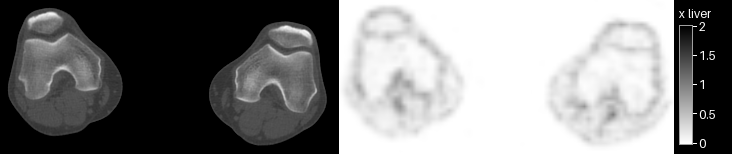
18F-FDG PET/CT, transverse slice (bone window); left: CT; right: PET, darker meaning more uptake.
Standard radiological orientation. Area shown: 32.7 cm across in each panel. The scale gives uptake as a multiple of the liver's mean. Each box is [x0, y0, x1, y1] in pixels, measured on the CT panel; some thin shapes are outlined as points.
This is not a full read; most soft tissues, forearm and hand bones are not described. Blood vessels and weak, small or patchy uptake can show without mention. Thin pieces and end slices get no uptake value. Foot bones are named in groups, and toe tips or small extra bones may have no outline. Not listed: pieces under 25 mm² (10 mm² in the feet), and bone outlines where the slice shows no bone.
Level of the knees.
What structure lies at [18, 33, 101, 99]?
Right femur, mean uptake 0.1 times the liver's.
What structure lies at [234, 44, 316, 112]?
Left femur, mean uptake 0.1 times the liver's.
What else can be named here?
Left patella: [269, 25, 312, 47]; mean uptake 0.1 times the liver's
Right patella: [27, 11, 63, 32]; mean uptake 0.1 times the liver's